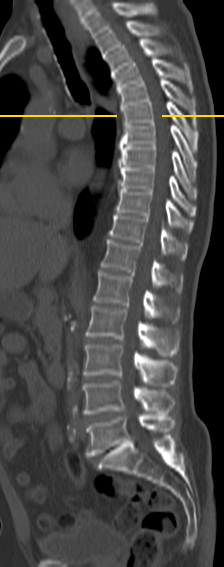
The yellow line on this side view shows where the following axial slice lies.
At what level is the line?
The slice is at T6.
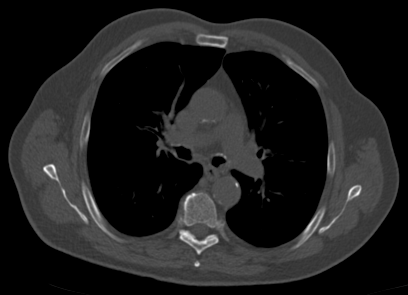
CT, axial slice, bone window.
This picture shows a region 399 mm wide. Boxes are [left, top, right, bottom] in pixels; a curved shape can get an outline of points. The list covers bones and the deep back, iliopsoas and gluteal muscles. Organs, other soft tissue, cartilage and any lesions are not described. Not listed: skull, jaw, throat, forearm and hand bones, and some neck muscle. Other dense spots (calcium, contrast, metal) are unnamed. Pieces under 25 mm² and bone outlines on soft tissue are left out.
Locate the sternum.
At [195, 33, 227, 47].
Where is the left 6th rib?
Outline 322,208 324,209 323,216 316,225 315,230 298,247 291,248 297,244 302,232 310,224 314,215.
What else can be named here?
T6 vertebra: [184, 192, 216, 227] and [179, 231, 218, 253]
Left deep back muscles: [204, 248, 241, 267]
Left 4th rib: [287, 60, 318, 88]
Left 5th rib: [327, 143, 335, 176]
Right 4th rib: [100, 43, 138, 74]
Right 5th rib: [80, 115, 89, 150]
Left 7th rib: [219, 226, 227, 238]
Left scapula: outline 354,185 361,187 359,194 346,203 340,215 327,229 319,232 320,227 328,224 340,212 349,189
Right scapula: outline 47,164 55,166 58,179 67,198 85,215 86,222 68,203 59,184 45,173 43,167
Right 6th rib: outline 82,183 89,191 107,230 122,241 111,238 94,221 83,198
Right deep back muscles: [153, 243, 193, 264]